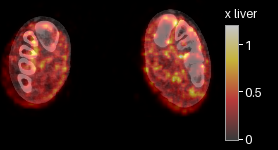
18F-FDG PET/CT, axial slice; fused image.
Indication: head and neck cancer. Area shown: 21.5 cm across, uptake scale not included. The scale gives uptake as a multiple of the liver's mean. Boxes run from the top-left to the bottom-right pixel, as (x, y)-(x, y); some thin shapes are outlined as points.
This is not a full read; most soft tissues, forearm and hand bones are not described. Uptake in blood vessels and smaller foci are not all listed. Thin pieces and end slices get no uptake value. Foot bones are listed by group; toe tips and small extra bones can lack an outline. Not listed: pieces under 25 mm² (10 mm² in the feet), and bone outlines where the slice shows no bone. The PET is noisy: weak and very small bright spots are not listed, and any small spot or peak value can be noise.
Ankle or foot level.
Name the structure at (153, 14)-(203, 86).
Left tarsal and metatarsal bones, mean uptake 0.2 times the liver's.
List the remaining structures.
Right metatarsal bones: (17, 21)-(57, 92); mean uptake 0.3 times the liver's